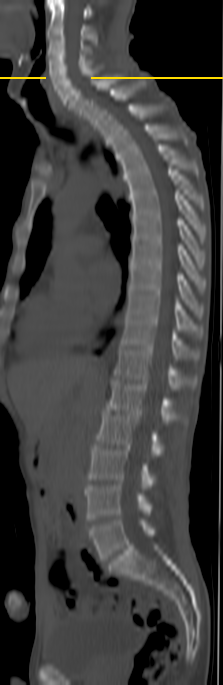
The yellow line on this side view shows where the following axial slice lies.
The slice is at C5.
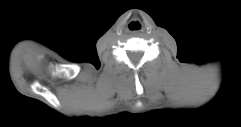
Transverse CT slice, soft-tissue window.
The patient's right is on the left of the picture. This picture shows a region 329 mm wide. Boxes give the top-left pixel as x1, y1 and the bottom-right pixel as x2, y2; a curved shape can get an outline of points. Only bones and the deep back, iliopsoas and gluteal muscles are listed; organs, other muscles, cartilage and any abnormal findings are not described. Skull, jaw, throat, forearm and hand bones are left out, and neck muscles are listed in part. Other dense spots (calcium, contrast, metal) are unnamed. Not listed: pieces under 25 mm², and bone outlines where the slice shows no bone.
Structures:
- C5 vertebra: x1=113 y1=38 x2=157 y2=50
- Part of C6: x1=114 y1=48 x2=157 y2=69
- Part of C7: x1=136 y1=76 x2=142 y2=93
- Right clavicle: x1=54 y1=65 x2=78 y2=78
- Right scapula: x1=32 y1=84 x2=57 y2=104
- Left deep back muscles (part): x1=143 y1=76 x2=159 y2=97
- Right deep back muscles (part): x1=116 y1=77 x2=131 y2=96